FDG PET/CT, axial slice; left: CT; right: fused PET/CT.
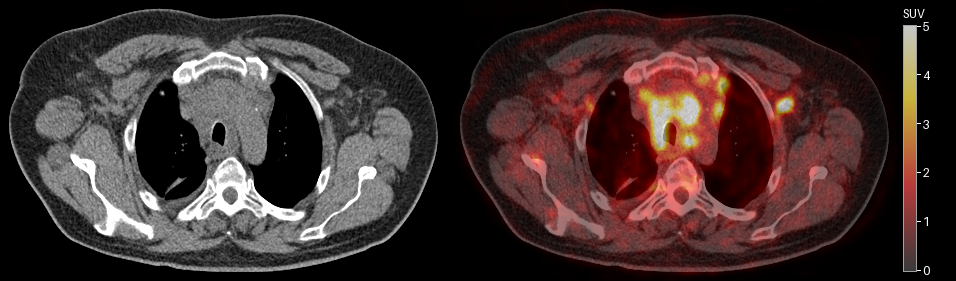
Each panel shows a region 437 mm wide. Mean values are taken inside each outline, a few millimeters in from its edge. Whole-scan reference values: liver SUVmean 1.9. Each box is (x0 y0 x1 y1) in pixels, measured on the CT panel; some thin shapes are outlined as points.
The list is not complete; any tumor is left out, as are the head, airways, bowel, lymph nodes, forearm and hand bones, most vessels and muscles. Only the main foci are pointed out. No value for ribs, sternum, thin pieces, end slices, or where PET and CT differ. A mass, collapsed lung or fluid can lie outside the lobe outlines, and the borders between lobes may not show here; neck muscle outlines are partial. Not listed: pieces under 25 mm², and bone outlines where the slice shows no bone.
Thoracic level.
Left lower lobe: (255 175 305 207). The left upper lobe is at (252 77 320 193), SUVmean 0.7, well below the liver. The right upper lobe is at (137 83 205 198), SUVmean 0.6, well below the liver. Aorta (238 111 265 162): SUVmean 1.5, below the liver. Left deep back muscles (234 211 265 236): SUVmean 0.8. Right deep back muscles, (191 211 223 237), SUVmean 0.8. Left scapula, outline 364,166 374,168 375,175 361,183 358,197 325,223 323,236 303,239 301,235 305,230 320,225 356,196 359,170, SUVmean 0.9. Right scapula outline 72,154 93,162 95,186 111,205 137,222 153,225 150,237 124,223 111,234 97,228 106,223 106,208 94,191 89,175 73,162: SUVmean 1.2. Sternum: (192 51 247 77). Vertebrae (parts of two levels), (213 159 244 184) and (196 182 264 218), SUVmean 1.1. Right ribs: (174 69 177 82) and (124 123 136 150) and outline 209,180 213,185 212,194 196,209 193,217 178,219 179,213 203,193 and (140 192 159 210). Left ribs at (261 63 267 79) and outline 283,67 300,78 308,87 319,104 322,114 320,119 315,114 314,107 303,89 283,71 and (317 167 328 193) and outline 249,180 252,181 255,191 271,205 302,211 304,215 297,220 291,220 267,212 257,199 248,194.
Increased uptake in the chest, near the midline, next to the aorta covers (188 89 247 151) (peak above SUV 5, the top of the scale). A focus of increased uptake lies in the chest, left of the midline, next to a left rib, at (325 96 342 115); peak above SUV 5, the top of the scale. Focal uptake in the chest, left of the midline, next to the left upper lobe and the aorta, at (262 99 272 119): peak SUV 4.7 in this picture. There is a focus of increased uptake in the chest, left of the midline, next to the left upper lobe (peak SUV 4.4 in this picture), at (265 77 278 96). A focus of increased uptake lies in the chest, left of the midline, at (247 75 259 83); peak SUV 3.0 in this picture.